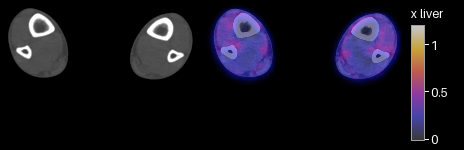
[18F]FDG PET/CT, axial view (bone window); left: CT; right: fused PET/CT.
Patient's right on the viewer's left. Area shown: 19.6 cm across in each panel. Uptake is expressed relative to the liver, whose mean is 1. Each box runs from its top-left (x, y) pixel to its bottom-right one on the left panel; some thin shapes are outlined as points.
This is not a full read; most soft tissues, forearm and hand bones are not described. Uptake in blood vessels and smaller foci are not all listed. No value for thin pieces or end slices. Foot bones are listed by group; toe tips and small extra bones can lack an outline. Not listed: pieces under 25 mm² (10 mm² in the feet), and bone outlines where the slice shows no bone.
Lower legs.
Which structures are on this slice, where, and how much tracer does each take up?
The left fibula is at (167, 49) to (183, 62). The right fibula is at (16, 45) to (31, 59). Left tibia (146, 17) to (173, 41): mean uptake 0.1 times the liver's. Right tibia (28, 13) to (54, 37): mean uptake 0.1 times the liver's.